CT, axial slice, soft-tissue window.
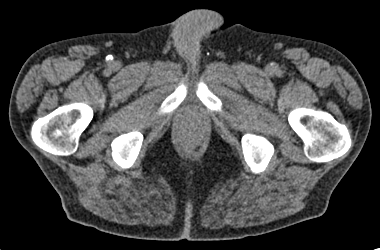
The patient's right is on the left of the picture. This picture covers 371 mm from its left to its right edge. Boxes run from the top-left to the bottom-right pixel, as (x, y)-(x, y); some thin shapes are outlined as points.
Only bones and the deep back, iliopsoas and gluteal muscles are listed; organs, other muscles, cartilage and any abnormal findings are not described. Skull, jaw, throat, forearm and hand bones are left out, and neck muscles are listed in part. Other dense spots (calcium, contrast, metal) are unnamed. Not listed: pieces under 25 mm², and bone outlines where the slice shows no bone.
Pelvis.
Left ischium: (241, 133)-(272, 172). Left pubis: (196, 81)-(222, 112). Right ischium: (112, 132)-(142, 168). The right pubis is at (160, 84)-(186, 114). Left femur: (288, 108)-(350, 161). Right femur at (32, 103)-(92, 155). The left gluteus maximus is at (206, 167)-(320, 225). Right gluteus maximus at (66, 164)-(171, 223). The left iliopsoas muscle is at (284, 81)-(316, 103). Right iliopsoas muscle: (67, 73)-(100, 100).